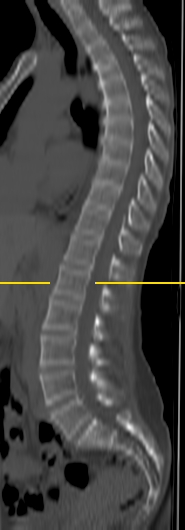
Sagittal CT along the spine; the yellow line, broken over the vertebra, marks the level of the next picture.
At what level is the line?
The line runs through the body of L1.
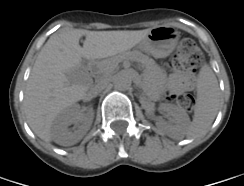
CT, axial slice, soft-tissue window.
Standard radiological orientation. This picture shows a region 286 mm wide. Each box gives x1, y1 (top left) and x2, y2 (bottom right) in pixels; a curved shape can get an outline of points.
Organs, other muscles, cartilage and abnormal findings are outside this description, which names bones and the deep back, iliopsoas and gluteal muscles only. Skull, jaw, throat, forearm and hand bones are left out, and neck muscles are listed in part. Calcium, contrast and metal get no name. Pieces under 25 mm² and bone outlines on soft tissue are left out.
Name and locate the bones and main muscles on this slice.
| Structure | Location |
|---|---|
| part of T12 | x1=119 y1=145 x2=126 y2=157 |
| L1 vertebra | x1=94 y1=92 x2=148 y2=140 |
| left 8th rib | x1=214 y1=63 x2=218 y2=71 |
| left 9th rib | x1=220 y1=81 x2=223 y2=89 |
| left 10th rib | x1=213 y1=114 x2=220 y2=126 |
| left 11th rib | x1=179 y1=140 x2=190 y2=145 |
| right 8th rib | x1=24 y1=69 x2=29 y2=79 |
| right 9th rib | x1=20 y1=91 x2=22 y2=100 |
| right 10th rib | x1=25 y1=124 x2=33 y2=136 |
| right 11th rib | x1=54 y1=149 x2=65 y2=154 |
| left deep back muscles | x1=130 y1=134 x2=175 y2=162 |
| right deep back muscles | x1=70 y1=142 x2=116 y2=166 |
| left psoas | x1=137 y1=109 x2=140 y2=115 |